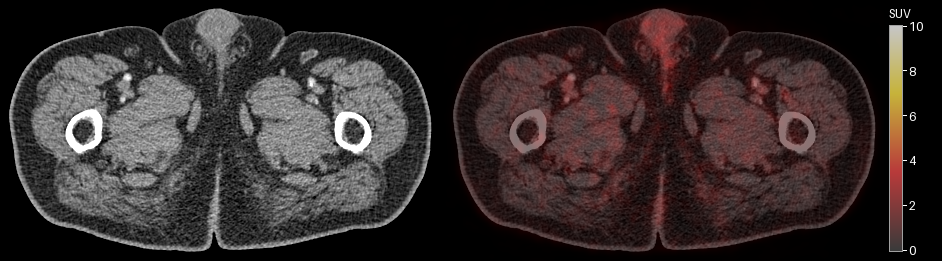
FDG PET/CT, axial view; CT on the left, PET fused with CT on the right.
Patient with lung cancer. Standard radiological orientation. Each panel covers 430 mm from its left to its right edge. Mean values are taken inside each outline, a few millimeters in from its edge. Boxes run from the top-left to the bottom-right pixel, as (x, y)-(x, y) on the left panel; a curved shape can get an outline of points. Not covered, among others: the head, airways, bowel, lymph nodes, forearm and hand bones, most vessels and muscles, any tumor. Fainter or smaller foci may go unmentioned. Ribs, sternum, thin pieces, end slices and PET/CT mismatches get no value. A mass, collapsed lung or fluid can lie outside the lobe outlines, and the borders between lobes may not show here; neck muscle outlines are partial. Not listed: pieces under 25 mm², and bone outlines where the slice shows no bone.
Level of the upper thighs, below the pelvic bones.
The left gluteus maximus is at (278, 164)-(376, 216), mean SUV 0.5. Right gluteus maximus (60, 166)-(157, 222): mean SUV 0.6. Left femur, (335, 111)-(370, 152), mean SUV 0.8. The right femur is at (65, 109)-(102, 152), mean SUV 0.7.